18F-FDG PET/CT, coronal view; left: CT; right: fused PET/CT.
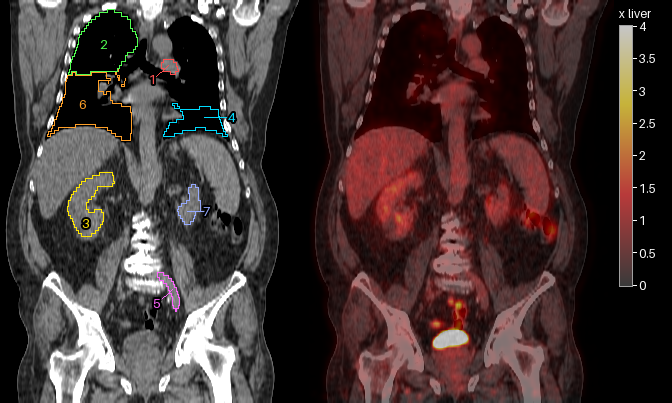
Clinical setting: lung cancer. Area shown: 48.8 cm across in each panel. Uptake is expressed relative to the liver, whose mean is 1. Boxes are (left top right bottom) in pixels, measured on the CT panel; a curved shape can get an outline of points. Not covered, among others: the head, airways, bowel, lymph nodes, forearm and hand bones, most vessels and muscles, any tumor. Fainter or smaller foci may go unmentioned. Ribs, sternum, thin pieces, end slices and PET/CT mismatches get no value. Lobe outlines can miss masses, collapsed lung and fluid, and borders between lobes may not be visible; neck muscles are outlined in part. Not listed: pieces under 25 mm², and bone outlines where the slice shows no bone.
The plane lies in the middle of the trunk.
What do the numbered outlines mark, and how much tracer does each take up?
1: pulmonary artery, mean uptake 0.9 times the liver's
2: right upper lobe, mean uptake 0.3 times the liver's
3: right kidney, mean uptake 1.3 times the liver's
4: left lower lobe, mean uptake 0.3 times the liver's
5: left iliac vein, mean uptake 0.8 times the liver's
6: right lower lobe, mean uptake 0.3 times the liver's
7: left kidney, mean uptake 1.1 times the liver's
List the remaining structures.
Right adrenal gland: (114 147 119 155)
Urinary bladder: (124 334 158 352); peak above 4 times the liver's mean, the top of the scale
Liver: (36 128 117 218); mean uptake on this slice 1.0 times the whole liver's mean
Left upper lobe: (168 19 218 108); mean uptake 0.2 times the liver's
Spleen: (180 134 239 215); mean uptake 0.8 times the liver's
Stomach: (171 144 177 152)
Left atrium: (128 84 151 105); mean uptake 0.9 times the liver's
Aorta: (139 106 158 205) and (152 37 171 55); mean uptake 0.8 times the liver's
Right iliac vein: (117 281 121 293)
Left gluteus medius: (230 287 253 343); mean uptake 0.3 times the liver's
Right gluteus medius: (34 291 61 358); mean uptake 0.4 times the liver's
Left gluteus minimus: (213 300 230 343); mean uptake 0.2 times the liver's
Right gluteus minimus: (58 303 77 352); mean uptake 0.3 times the liver's
Left iliopsoas: (172 247 229 311); mean uptake 0.3 times the liver's
Right iliopsoas: outline 118,237 124,237 125,249 119,259 116,274 101,308 99,311 92,311 86,305 78,305 66,293 65,284 71,287 74,294 77,294 81,287 94,287 98,262 111,244 118,240; mean uptake 0.4 times the liver's
Left ilium and acetabulum: outline 235,272 239,272 245,278 244,283 238,286 237,290 229,293 226,299 218,306 210,325 212,336 207,336 206,340 193,340 192,343 187,343 184,347 184,352 189,361 182,361 181,365 176,365 175,353 177,344 188,316 191,316 196,309 201,309 202,306 206,306 207,303 211,303 216,297 224,294; mean uptake 0.4 times the liver's
Left inferior pubic (ischiopubic) ramus and ischium: (158 375 168 390)
Right ilium and acetabulum: outline 51,272 55,272 62,290 70,300 73,300 74,303 79,303 80,306 86,306 92,312 96,312 102,333 113,356 113,371 108,371 107,368 99,368 103,353 97,346 90,346 89,343 78,343 78,322 73,312 64,300 57,293 54,293 51,286 43,286 43,281; mean uptake 0.6 times the liver's
Right inferior pubic (ischiopubic) ramus and ischium: (121 378 130 393)
Left clavicle: (198 0 211 11); mean uptake 0.5 times the liver's
Left femur: (184 334 234 402); mean uptake 0.3 times the liver's
Right femur: (50 341 104 402); mean uptake 0.5 times the liver's
Left humerus: (232 0 259 24); mean uptake 0.4 times the liver's
Right humerus: (38 0 61 8)
Left scapula: (217 9 223 15)
Vertebrae (parts of two levels): (130 0 162 11) and (144 12 155 21); mean uptake 0.6 times the liver's
Right ribs: (102 3 115 11) and (84 16 90 21) and (74 28 78 33) and (68 41 74 46) and (65 53 69 65) and (61 72 66 83) and (56 91 61 102) and (48 116 53 127) and (37 147 41 155) and (30 181 33 190)
Left ribs: (191 16 202 24) and (209 31 215 36) and (216 47 221 52) and (218 62 223 71) and (218 81 223 90) and (221 100 225 108) and (224 119 230 133) and (232 141 237 149) and (240 159 243 168) and (246 187 249 196)
Increased uptake in or close to the urinary bladder lies at (124 322 159 349); peak above 4 times the liver's mean, the top of the scale. On PET there is increased uptake at (88 216 90 221), in or next to the right kidney (peak uptake 2.1 times the liver's mean).
Further areas of uptake in the abdomen or pelvis: (146 303 152 308) and (125 322 130 324); brightest of these: peak uptake 3.0 times the liver's mean.